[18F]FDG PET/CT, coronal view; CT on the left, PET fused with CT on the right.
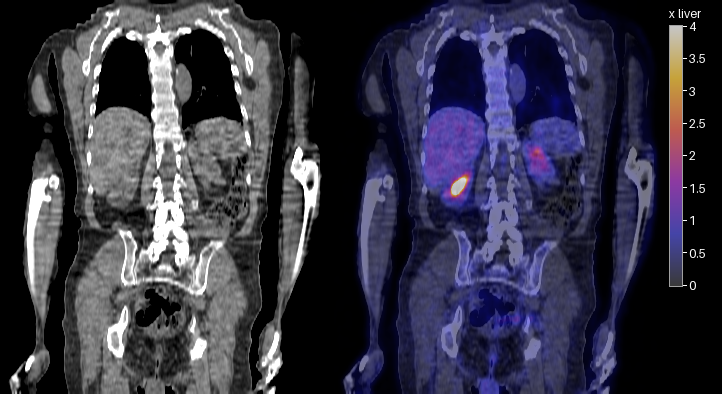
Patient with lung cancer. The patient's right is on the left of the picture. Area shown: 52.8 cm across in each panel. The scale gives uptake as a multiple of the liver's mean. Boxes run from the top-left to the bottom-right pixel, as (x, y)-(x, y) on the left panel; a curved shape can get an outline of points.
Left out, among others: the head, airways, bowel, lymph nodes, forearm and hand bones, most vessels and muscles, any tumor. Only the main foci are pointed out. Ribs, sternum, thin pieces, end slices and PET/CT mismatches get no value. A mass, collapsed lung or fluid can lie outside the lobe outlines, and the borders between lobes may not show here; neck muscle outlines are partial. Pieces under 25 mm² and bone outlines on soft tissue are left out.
The plane lies in the back part of the trunk.
The left kidney is at (189, 147)-(222, 187), mean uptake 1.4 times the liver's. Right kidney (108, 172)-(138, 205): mean uptake 3.6 times the liver's. Liver, (91, 106)-(150, 193), mean uptake on this slice 1.0 times the whole liver's mean. Left lower lobe, (175, 31)-(241, 127), mean uptake 0.3 times the liver's. The right lower lobe is at (95, 47)-(150, 118), mean uptake 0.3 times the liver's. The left upper lobe is at outline (215, 38) (217, 38) (224, 55) (228, 59) (231, 74) (228, 74) (224, 66) (221, 65) (221, 59) (216, 52). The right upper lobe is at (107, 38)-(137, 55). Spleen, (195, 119)-(245, 158), mean uptake 0.7 times the liver's. The aorta is at (175, 63)-(191, 102), mean uptake 0.7 times the liver's. Left deep back muscles, (161, 16)-(178, 30) and (188, 225)-(192, 230), mean uptake 0.5 times the liver's. The right deep back muscles are at (137, 16)-(155, 33), mean uptake 0.6 times the liver's. Left gluteus maximus, (206, 285)-(245, 390), mean uptake 0.3 times the liver's. Right gluteus maximus (76, 269)-(109, 380): mean uptake 0.3 times the liver's. Left gluteus medius, (208, 250)-(235, 293), mean uptake 0.2 times the liver's. Right gluteus medius (94, 235)-(124, 284): mean uptake 0.2 times the liver's. Left psoas at (185, 166)-(192, 183). Right psoas at (141, 156)-(152, 202). The left ilium is at outline (211, 241) (220, 241) (221, 246) (210, 256) (204, 290) (202, 293) (190, 293) (191, 285) (196, 277) (195, 272) (199, 265) (200, 253), mean uptake 0.6 times the liver's. Left ischium, (190, 338)-(206, 359), mean uptake 0.4 times the liver's. Left hip bone at (188, 316)-(195, 334). The right ilium is at (119, 231)-(135, 284), mean uptake 0.6 times the liver's. Right hip bone, (107, 306)-(127, 355), mean uptake 0.5 times the liver's. Sacrum (134, 250)-(194, 290): mean uptake 0.5 times the liver's. Left humerus (291, 147)-(304, 174): mean uptake 0.2 times the liver's. The right humerus is at (48, 175)-(58, 190). The left scapula is at outline (210, 9) (226, 9) (221, 18) (224, 22) (230, 22) (231, 27) (237, 31) (242, 52) (248, 53) (250, 56) (252, 63) (250, 74) (247, 71) (246, 59) (239, 49) (235, 34) (231, 30) (227, 30) (220, 21) (219, 16) (212, 15). Right scapula: outline (111, 9) (118, 9) (117, 15) (112, 15) (107, 27) (103, 27) (101, 33) (97, 34) (90, 53) (88, 74) (84, 74) (83, 63) (85, 59) (89, 58) (92, 41) (97, 31) (108, 21) (108, 13) (111, 12). Vertebrae (parts of 14 levels) (156, 16)-(158, 21) and (155, 25)-(160, 33) and (141, 31)-(175, 43) and (150, 50)-(170, 65) and (151, 66)-(171, 80) and (153, 81)-(173, 96) and (152, 97)-(176, 115) and (153, 113)-(179, 133) and (154, 134)-(182, 152) and (156, 153)-(160, 165) and (176, 156)-(179, 168) and (153, 175)-(160, 187) and (174, 175)-(185, 190) and (147, 191)-(182, 224) and (191, 200)-(196, 209) and (155, 210)-(184, 240) and (179, 210)-(183, 224) and (153, 228)-(157, 240) and outline (184, 231) (187, 235) (187, 240) (185, 241) (185, 246) (182, 252) (177, 252) (173, 241) (176, 241) (177, 244) (183, 244) (185, 237) and (154, 241)-(167, 249): mean uptake 0.7 times the liver's. Right ribs: outline (116, 28) (120, 28) (120, 33) (117, 33) (116, 37) (113, 37) (112, 40) (109, 41) (109, 43) (107, 44) (105, 49) (102, 50) (102, 52) (102, 47) (105, 43) (106, 38) (108, 38) (111, 31) (115, 31) and (127, 31)-(139, 40) and (145, 47)-(149, 58) and (94, 66)-(100, 77) and (92, 84)-(97, 96) and (90, 103)-(94, 115) and (88, 125)-(91, 137) and (87, 153)-(90, 165) and (88, 184)-(91, 193). Left ribs at outline (197, 19) (199, 19) (200, 22) (207, 22) (207, 24) (212, 25) (213, 28) (217, 28) (217, 30) (223, 34) (224, 40) (222, 40) (221, 37) (218, 37) (217, 33) (213, 33) (212, 30) (207, 30) (206, 27) (199, 27) (198, 24) (195, 24) and (177, 28)-(189, 33) and (169, 44)-(173, 55) and (224, 47)-(233, 58) and (232, 66)-(237, 74) and (235, 81)-(240, 93) and (241, 106)-(247, 118) and (246, 131)-(250, 146) and (247, 175)-(250, 183).
Increased uptake in or close to the left kidney lies at (201, 150)-(204, 155); peak uptake 2.3 times the liver's mean. On PET there is increased uptake at (117, 175)-(134, 196), in or next to the right kidney (peak over 4 x liver, where the scale ends).